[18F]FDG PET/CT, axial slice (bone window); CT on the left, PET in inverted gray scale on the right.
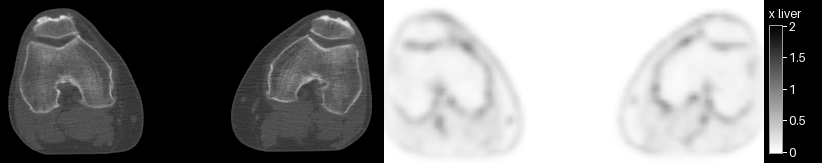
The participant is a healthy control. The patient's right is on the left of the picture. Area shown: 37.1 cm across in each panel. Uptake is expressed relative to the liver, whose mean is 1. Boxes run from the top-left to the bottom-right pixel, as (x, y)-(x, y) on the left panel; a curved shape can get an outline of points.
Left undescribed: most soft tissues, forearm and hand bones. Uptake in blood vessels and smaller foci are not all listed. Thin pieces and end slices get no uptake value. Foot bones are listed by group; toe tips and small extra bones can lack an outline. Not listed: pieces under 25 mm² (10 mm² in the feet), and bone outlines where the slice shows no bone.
Level of the knees.
Structures:
- Left femur: (266, 34)-(361, 114); mean uptake 0.1 times the liver's
- Right femur: (19, 34)-(114, 113); mean uptake 0.2 times the liver's
- Left patella: (310, 15)-(354, 39); mean uptake 0.1 times the liver's
- Right patella: (33, 14)-(77, 38); mean uptake 0.2 times the liver's